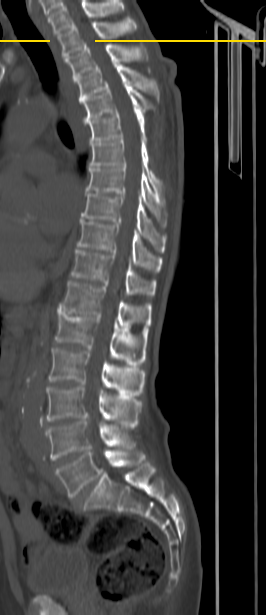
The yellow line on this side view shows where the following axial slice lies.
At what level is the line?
The line runs through the body of T2.
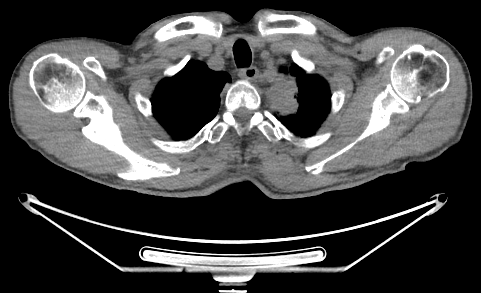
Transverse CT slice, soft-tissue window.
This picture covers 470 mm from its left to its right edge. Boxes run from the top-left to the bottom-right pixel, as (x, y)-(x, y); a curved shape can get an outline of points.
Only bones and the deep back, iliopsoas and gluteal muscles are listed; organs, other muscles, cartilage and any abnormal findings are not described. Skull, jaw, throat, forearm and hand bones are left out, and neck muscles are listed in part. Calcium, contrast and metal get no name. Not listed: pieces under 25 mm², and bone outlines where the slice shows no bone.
Labeled structures:
T2 vertebra: (225, 81)-(259, 109)
Part of T3: (208, 123)-(226, 142) and (259, 122)-(278, 140) and (251, 113)-(261, 123) and (224, 113)-(233, 123)
Left 1st rib: (292, 53)-(312, 72)
Left 2nd rib: (331, 92)-(343, 112)
Left 3rd rib: outline (264, 110) (297, 137) (328, 136) (309, 147) (294, 144) (280, 136) (275, 125) (263, 114)
Right 1st rib: (165, 57)-(188, 76)
Right 2nd rib: (136, 96)-(152, 116)
Right 3rd rib: outline (218, 116) (207, 138) (190, 150) (166, 150) (155, 142) (186, 140)
Left clavicle: (259, 15)-(316, 34)
Right clavicle: (155, 16)-(220, 40)
Left humerus: (391, 45)-(448, 102)
Right humerus: (30, 54)-(85, 112)
Left scapula: outline (389, 83) (407, 103) (407, 109) (394, 113) (386, 127) (358, 141) (319, 172) (308, 170) (307, 167) (333, 155) (362, 133) (374, 97) and (377, 48)-(393, 62)
Right scapula: outline (85, 92) (107, 96) (113, 121) (120, 129) (123, 142) (131, 150) (178, 171) (144, 178) (119, 175) (128, 164) (104, 146) (89, 140) (82, 133) (87, 119) (74, 115) (74, 109) and (84, 58)-(105, 79)
Left deep back muscles: (248, 133)-(277, 163)
Right deep back muscles: (209, 133)-(239, 163)